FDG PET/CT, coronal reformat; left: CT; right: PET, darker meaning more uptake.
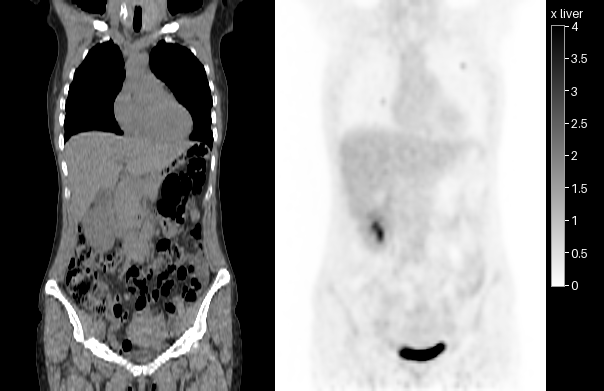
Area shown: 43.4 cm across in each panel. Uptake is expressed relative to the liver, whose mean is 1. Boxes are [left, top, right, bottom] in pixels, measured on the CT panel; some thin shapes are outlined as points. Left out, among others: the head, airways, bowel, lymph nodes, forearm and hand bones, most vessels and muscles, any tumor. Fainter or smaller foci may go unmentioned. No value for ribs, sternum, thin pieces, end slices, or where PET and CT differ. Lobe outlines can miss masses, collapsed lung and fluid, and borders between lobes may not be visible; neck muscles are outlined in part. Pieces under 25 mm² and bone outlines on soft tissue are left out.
The plane lies in the front part of the trunk.
[{"structure": "urinary bladder", "location": "[125, 344, 167, 362]", "uptake": "peak over 4 x liver, where the scale ends"}, {"structure": "gallbladder", "location": "[94, 188, 109, 209]", "uptake": "mean uptake 0.7 times the liver's"}, {"structure": "right kidney", "location": "[82, 213, 113, 243]", "uptake": "mean uptake 1.9 times the liver's"}, {"structure": "liver", "location": "[65, 131, 189, 221]", "uptake": "here 1.0 times the whole liver's mean"}, {"structure": "left lower lobe", "location": "[190, 131, 211, 149]"}, {"structure": "right lower lobe", "location": "[64, 119, 99, 140]"}, {"structure": "right middle lobe", "location": "[65, 88, 122, 134]", "uptake": "mean uptake 0.2 times the liver's"}, {"structure": "left upper lobe", "location": "[150, 41, 211, 137]", "uptake": "mean uptake 0.2 times the liver's"}, {"structure": "right upper lobe", "location": "[70, 41, 124, 87]", "uptake": "mean uptake 0.2 times the liver's"}, {"structure": "pancreas", "location": "[114, 178, 157, 215]", "uptake": "mean uptake 0.7 times the liver's"}, {"structure": "stomach", "location": "outline 184,150 186,152 184,153 183,165 163,177 158,187 154,177 155,172 170,166 177,159 177,156 181,160 181,153", "uptake": "mean uptake 0.6 times the liver's"}, {"structure": "left thyroid lobe", "location": "[143, 0, 151, 30]"}, {"structure": "right thyroid lobe", "location": "[125, 6, 132, 30]"}, {"structure": "myocardium", "location": "outline 153,97 170,97 171,100 175,100 176,103 187,109 192,119 192,130 187,137 184,137 183,140 168,140 162,134 157,134 157,131 150,124 147,112 148,106 152,105", "uptake": "mean uptake 0.5 times the liver's"}, {"structure": "right atrium", "location": "[114, 88, 140, 134]", "uptake": "mean uptake 0.7 times the liver's"}, {"structure": "left ventricle", "location": "[157, 106, 188, 137]", "uptake": "mean uptake 0.6 times the liver's"}, {"structure": "right ventricle", "location": "[133, 109, 166, 140]", "uptake": "mean uptake 0.6 times the liver's"}, {"structure": "aorta", "location": "[125, 53, 148, 102] and [140, 219, 152, 243]", "uptake": "mean uptake 0.7 times the liver's"}, {"structure": "left common iliac artery", "location": "[143, 244, 149, 259]"}, {"structure": "left external iliac artery", "location": "[170, 313, 178, 324]"}, {"structure": "right iliac artery", "location": "[121, 256, 130, 274]"}, {"structure": "right external iliac artery", "location": "[97, 319, 101, 324]"}, {"structure": "right common iliac artery", "location": "[138, 241, 141, 246]"}, {"structure": "left common iliac vein", "location": "[133, 247, 143, 262]"}, {"structure": "left external iliac or femoral vein", "location": "[174, 322, 179, 337]"}, {"structure": "right external iliac or femoral vein", "location": "[99, 322, 104, 337]"}, {"structure": "right common iliac vein", "location": "[125, 250, 132, 259]"}, {"structure": "inferior vena cava", "location": "[125, 231, 134, 240]"}, {"structure": "main pulmonary artery", "location": "[144, 75, 166, 96]", "uptake": "mean uptake 0.8 times the liver's"}, {"structure": "left gluteus medius", "location": "[214, 288, 229, 343]", "uptake": "mean uptake 0.2 times the liver's"}, {"structure": "right gluteus medius", "location": "[44, 307, 58, 356]", "uptake": "mean uptake 0.3 times the liver's"}, {"structure": "left gluteus minimus", "location": "[208, 297, 218, 343]", "uptake": "mean uptake 0.2 times the liver's"}, {"structure": "right gluteus minimus", "location": "[56, 300, 70, 343]", "uptake": "mean uptake 0.3 times the liver's"}, {"structure": "left iliopsoas", "location": "outline 208,288 207,296 201,303 194,321 187,328 187,331 182,331 176,309 177,300 181,300 184,307 189,307 190,303 195,303 198,297 201,297 and [190, 353, 206, 371]", "uptake": "mean uptake 0.3 times the liver's"}, {"structure": "right iliopsoas", "location": "[72, 303, 96, 337] and [76, 357, 91, 374]", "uptake": "mean uptake 0.4 times the liver's"}, {"structure": "left ilium, acetabulum and pubic bone", "location": "outline 220,269 226,269 229,275 228,281 225,284 221,284 211,294 205,319 206,327 203,334 195,334 189,349 186,349 185,352 179,352 178,356 170,356 165,362 161,362 151,374 144,374 143,366 146,363 153,363 154,360 161,356 161,353 165,353 176,341 179,341 185,332 189,331 189,328 194,327 202,303 209,291 212,290", "uptake": "mean uptake 0.5 times the liver's"}, {"structure": "right acetabulum and pubic bone", "location": "outline 91,338 94,341 98,341 99,344 104,344 112,353 116,353 116,356 120,357 121,360 126,360 127,363 132,363 133,366 140,366 140,374 133,374 132,371 129,371 124,365 119,365 118,362 111,362 110,359 95,356 91,347 85,343 85,341 90,341", "uptake": "mean uptake 0.6 times the liver's"}, {"structure": "right ilium", "location": "outline 51,278 55,282 59,293 62,294 77,316 83,340 76,340 74,337 74,325 70,321 69,313 62,300 58,299 57,296 53,296 52,293 46,293 45,285 51,281", "uptake": "mean uptake 0.5 times the liver's"}, {"structure": "left clavicle", "location": "[163, 22, 177, 33]"}, {"structure": "right clavicle", "location": "[94, 22, 106, 30]"}, {"structure": "left femur", "location": "[192, 341, 198, 349]"}, {"structure": "right ribs", "location": "[100, 38, 108, 43] and [83, 50, 87, 58] and [70, 69, 73, 80] and [64, 84, 68, 93] and [60, 100, 64, 108] and [60, 116, 63, 124] and [59, 135, 63, 149] and [62, 163, 66, 174] and [65, 188, 69, 196]"}, {"structure": "left ribs", "location": "[166, 38, 173, 43] and [190, 47, 195, 55] and [204, 66, 208, 74] and [209, 81, 213, 90] and [213, 97, 216, 105] and [212, 113, 215, 124] and [213, 128, 217, 140] and [212, 156, 214, 171] and [206, 188, 211, 199]"}]
Increased uptake in or close to the right kidney lies at [96, 219, 108, 240]; peak uptake 3.9 times the liver's mean.